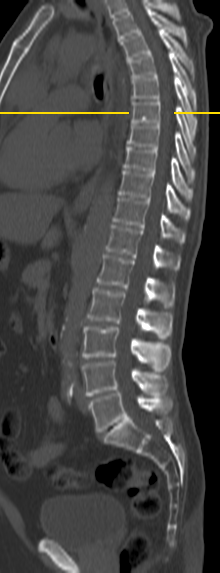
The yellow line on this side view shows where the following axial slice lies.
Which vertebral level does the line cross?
Level: T7.
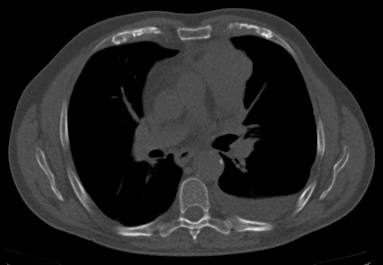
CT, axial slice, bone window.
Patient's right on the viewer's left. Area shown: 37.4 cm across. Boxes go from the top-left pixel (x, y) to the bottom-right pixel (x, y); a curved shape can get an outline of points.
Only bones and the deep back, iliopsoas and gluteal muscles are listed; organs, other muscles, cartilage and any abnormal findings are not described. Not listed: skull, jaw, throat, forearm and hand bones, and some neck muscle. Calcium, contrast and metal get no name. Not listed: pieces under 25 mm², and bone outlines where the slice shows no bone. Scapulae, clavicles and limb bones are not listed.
The part of T6 is at (190, 229) to (199, 238). T7 vertebra: outline (192, 177) (205, 185) (208, 215) (223, 220) (229, 228) (228, 233) (209, 225) (200, 228) (181, 225) (168, 235) (161, 235) (161, 226) (181, 215) (181, 183). Left 4th rib: outline (249, 25) (268, 29) (276, 34) (292, 49) (296, 58) (283, 45) (256, 33). The left 5th rib is at (317, 120) to (323, 158). Left 6th rib at (293, 182) to (314, 213). Left 7th rib: (226, 217) to (274, 231). Right 4th rib at (93, 31) to (131, 50). The right 5th rib is at (59, 102) to (68, 148). Right 6th rib at (69, 169) to (89, 212). Right 7th rib: (113, 222) to (159, 235). Sternum: (176, 25) to (211, 39). The left deep back muscles are at (203, 231) to (235, 246). Right deep back muscles at (153, 231) to (189, 246).